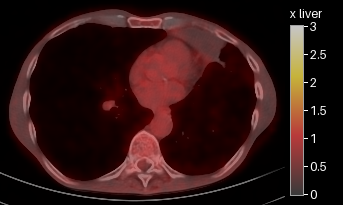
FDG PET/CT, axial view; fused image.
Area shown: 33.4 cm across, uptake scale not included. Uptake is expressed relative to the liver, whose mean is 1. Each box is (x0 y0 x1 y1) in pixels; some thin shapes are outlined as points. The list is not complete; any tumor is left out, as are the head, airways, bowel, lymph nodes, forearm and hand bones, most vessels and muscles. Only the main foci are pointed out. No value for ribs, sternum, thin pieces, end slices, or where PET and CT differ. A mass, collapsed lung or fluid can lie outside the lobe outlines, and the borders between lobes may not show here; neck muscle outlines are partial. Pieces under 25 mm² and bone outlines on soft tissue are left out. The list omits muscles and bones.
Chest.
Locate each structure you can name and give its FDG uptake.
[{"structure": "left lower lobe", "location": "(160 86 255 173)", "uptake": "mean uptake 0.2 times the liver's"}, {"structure": "right lower lobe", "location": "(30 93 152 178)", "uptake": "mean uptake 0.1 times the liver's"}, {"structure": "right middle lobe", "location": "(57 29 165 103)", "uptake": "mean uptake 0.1 times the liver's"}, {"structure": "left upper lobe", "location": "(199 62 252 86)"}, {"structure": "right upper lobe", "location": "outline 86,24 156,31 133,42 102,45 89,51 63,74 58,83 57,98 31,106 31,77 44,47 61,34", "uptake": "mean uptake 0.1 times the liver's"}, {"structure": "myocardium", "location": "(174 62 193 81)"}, {"structure": "left atrium", "location": "(135 82 182 106)", "uptake": "mean uptake 0.8 times the liver's"}, {"structure": "right atrium", "location": "(129 55 143 81)"}, {"structure": "left ventricle", "location": "(172 68 177 77)"}, {"structure": "right ventricle", "location": "(159 40 190 63)", "uptake": "mean uptake 0.7 times the liver's"}, {"structure": "aorta", "location": "(150 113 172 137) and (148 64 162 78)", "uptake": "mean uptake 0.8 times the liver's"}]